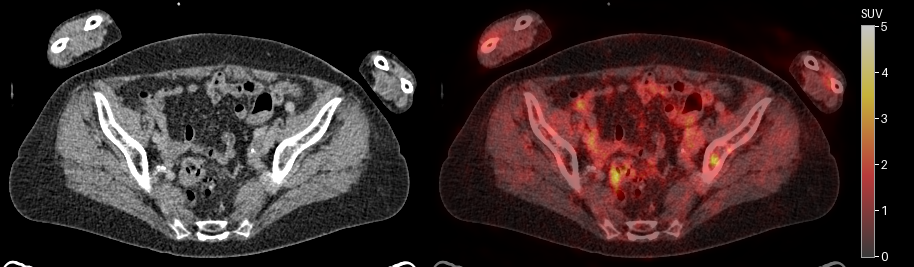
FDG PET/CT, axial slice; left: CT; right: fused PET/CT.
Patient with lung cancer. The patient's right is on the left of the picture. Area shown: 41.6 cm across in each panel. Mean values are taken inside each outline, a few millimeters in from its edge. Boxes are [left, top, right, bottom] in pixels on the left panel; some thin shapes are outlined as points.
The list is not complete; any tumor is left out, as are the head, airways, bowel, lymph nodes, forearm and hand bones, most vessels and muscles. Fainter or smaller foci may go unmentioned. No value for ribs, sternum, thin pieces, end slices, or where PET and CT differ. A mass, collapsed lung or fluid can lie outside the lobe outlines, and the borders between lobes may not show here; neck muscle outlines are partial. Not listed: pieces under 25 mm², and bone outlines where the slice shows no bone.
Pelvis.
Left iliac artery at [283, 102, 293, 111]. Right iliac artery: [153, 132, 158, 140]. Left iliac vein: [257, 130, 273, 152]. Right iliac vein: [156, 136, 167, 149]. Left gluteus maximus outline 347,170 355,172 356,180 346,191 297,206 270,225 256,226 260,216 291,190: SUVmean 0.6. The right gluteus maximus is at outline 63,161 109,176 163,216 172,232 157,231 136,215 77,191 63,174, SUVmean 0.6. The left gluteus medius is at [290, 112, 366, 183], SUVmean 0.9. Right gluteus medius, outline 71,101 78,104 82,123 90,137 116,159 122,171 132,178 132,185 120,180 104,166 77,162 60,152 60,123 63,110, SUVmean 0.8. Left gluteus minimus, outline 341,104 352,107 341,128 329,142 302,157 301,153 324,134 334,110, SUVmean 0.8. The right gluteus minimus is at outline 83,95 92,99 99,126 121,152 122,158 94,137 80,105, SUVmean 0.8. Left iliopsoas, outline 325,90 332,90 335,95 321,107 309,125 287,138 277,138 273,134 271,127 274,123 306,109, SUVmean 0.9. The right iliopsoas is at outline 100,86 109,87 125,106 150,116 152,129 143,143 137,142 117,123, SUVmean 1.2. The left ilium is at outline 334,98 341,100 333,109 323,134 295,156 281,182 274,182 271,173 277,146 309,126 325,104, SUVmean 1.6. Right ilium, outline 96,92 106,98 116,123 143,147 149,191 137,182 122,150 103,131, SUVmean 1.1. The sacrum is at [196, 221, 229, 240] and [171, 220, 189, 239] and [234, 220, 252, 235], SUVmean 0.8.